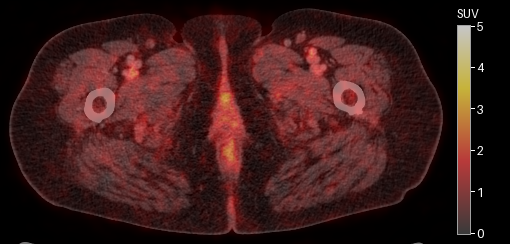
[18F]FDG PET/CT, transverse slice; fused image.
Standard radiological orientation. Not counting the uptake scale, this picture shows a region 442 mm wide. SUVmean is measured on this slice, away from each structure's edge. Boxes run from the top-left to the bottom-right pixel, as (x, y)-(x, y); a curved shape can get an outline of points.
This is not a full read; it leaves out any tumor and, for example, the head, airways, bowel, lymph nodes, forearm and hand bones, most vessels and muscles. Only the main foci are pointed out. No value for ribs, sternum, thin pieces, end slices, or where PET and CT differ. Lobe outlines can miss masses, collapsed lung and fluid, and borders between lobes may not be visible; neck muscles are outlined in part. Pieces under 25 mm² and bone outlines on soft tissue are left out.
Upper thighs.
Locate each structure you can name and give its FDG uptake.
| Structure | Location | Uptake |
|---|---|---|
| left gluteus maximus | (271, 129)-(381, 208) | mean SUV 0.7 |
| right gluteus maximus | (74, 138)-(184, 208) | mean SUV 0.7 |
| left femur | (333, 80)-(364, 114) | mean SUV 1.1 |
| right femur | (84, 87)-(114, 121) | mean SUV 0.9 |